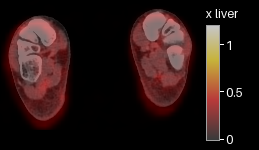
FDG PET/CT, axial slice; fused image.
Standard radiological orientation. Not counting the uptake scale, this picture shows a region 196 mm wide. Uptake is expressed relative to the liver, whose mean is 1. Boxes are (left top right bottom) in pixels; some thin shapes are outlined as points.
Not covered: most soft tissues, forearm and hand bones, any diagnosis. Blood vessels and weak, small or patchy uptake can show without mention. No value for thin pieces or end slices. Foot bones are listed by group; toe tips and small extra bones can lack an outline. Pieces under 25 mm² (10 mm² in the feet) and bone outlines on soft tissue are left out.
Ankle or foot level.
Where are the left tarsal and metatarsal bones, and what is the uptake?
At (143 12 183 70); mean uptake 0.1 times the liver's.
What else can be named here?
Right tarsal bones: (17 19 55 79); mean uptake 0.1 times the liver's